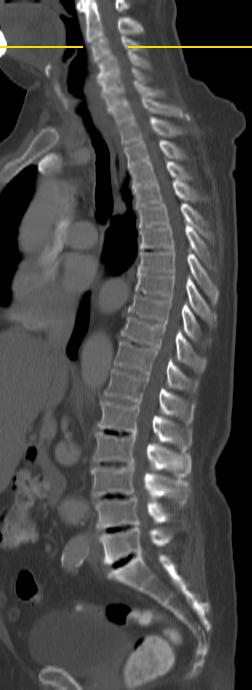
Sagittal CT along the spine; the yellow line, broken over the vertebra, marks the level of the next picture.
The slice is at C3.
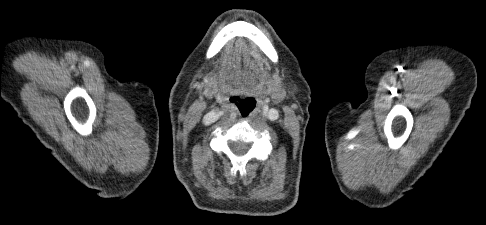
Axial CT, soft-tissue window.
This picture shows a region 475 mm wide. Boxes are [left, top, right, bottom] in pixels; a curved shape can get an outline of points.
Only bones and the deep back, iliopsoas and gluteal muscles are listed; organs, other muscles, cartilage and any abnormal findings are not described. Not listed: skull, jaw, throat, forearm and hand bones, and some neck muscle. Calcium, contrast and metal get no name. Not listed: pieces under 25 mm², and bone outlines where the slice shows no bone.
C3 vertebra at [211, 121, 271, 174]. Left humerus: [384, 103, 412, 149]. The right humerus is at [64, 87, 95, 135].